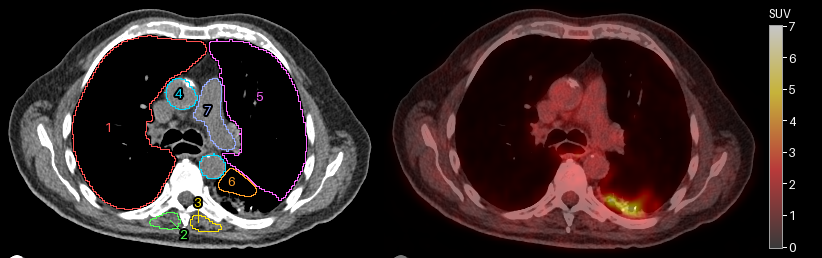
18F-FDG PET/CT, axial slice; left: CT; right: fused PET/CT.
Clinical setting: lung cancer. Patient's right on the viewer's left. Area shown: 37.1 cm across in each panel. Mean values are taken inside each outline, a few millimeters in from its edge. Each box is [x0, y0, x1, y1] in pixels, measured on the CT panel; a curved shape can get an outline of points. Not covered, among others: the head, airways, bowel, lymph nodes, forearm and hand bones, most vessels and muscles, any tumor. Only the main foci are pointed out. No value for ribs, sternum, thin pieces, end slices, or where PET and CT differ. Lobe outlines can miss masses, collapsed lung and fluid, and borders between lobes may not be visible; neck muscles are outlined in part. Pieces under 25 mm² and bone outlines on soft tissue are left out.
Chest.
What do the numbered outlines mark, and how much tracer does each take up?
1: right upper lobe, SUVmean 0.4
2: right deep back muscles, SUVmean 0.9
3: left deep back muscles, SUVmean 1.1
4: aorta, SUVmean 1.9
5: left upper lobe, SUVmean 0.5
6: left lower lobe
7: pulmonary artery, SUVmean 1.7
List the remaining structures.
Left scapula: outline 340,153 342,158 335,172 324,180 316,194 292,210 299,200 310,197 318,189 328,165
Right scapula: outline 39,125 43,127 51,142 57,171 77,192 78,198 55,171 51,152 39,139 37,130
Sternum: [177, 25, 211, 38]
Vertebrae (parts of two levels): outline 184,159 188,159 189,165 200,173 201,202 214,210 220,220 209,217 200,209 189,209 196,198 189,189 175,196 181,208 169,206 160,214 152,215 172,198 170,179 173,170 and [179, 212, 189, 225]
Right ribs: outline 132,27 134,37 118,41 105,52 82,86 85,75 102,50 and [64, 115, 71, 138] and [65, 150, 75, 172] and outline 166,185 169,189 169,196 148,215 141,218 122,215 122,213 141,209 154,202 162,194 and [81, 186, 98, 208]
Left ribs: outline 249,30 268,39 269,43 285,59 289,72 271,51 256,45 254,40 245,37 and [307, 115, 314, 143] and [304, 156, 312, 178] and outline 205,188 212,200 233,216 249,221 271,218 271,222 261,228 246,228 229,222 205,202 202,196 and [284, 189, 300, 209]
Focal uptake in the chest, left of the midline, next to a left rib and the left lower lobe, at [220, 194, 258, 216]: peak SUV 6.1 in this picture.